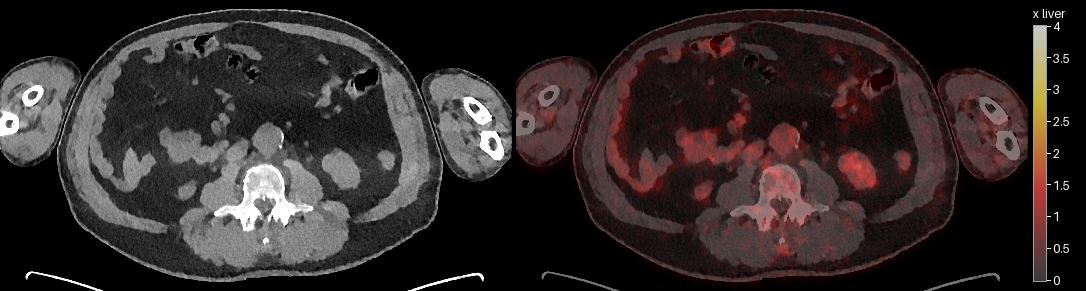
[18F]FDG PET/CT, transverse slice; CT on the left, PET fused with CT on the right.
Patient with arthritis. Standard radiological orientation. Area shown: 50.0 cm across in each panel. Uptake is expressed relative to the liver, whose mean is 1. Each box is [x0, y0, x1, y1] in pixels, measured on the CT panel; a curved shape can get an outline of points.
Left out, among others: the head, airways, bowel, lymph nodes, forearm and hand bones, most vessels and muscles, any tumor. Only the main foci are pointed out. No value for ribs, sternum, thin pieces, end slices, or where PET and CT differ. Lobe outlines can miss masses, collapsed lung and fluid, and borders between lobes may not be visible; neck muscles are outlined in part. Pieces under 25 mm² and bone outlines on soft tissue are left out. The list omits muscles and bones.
The slice passes through the abdomen.
Left kidney, [324, 152, 358, 188], mean uptake 1.2 times the liver's. Right kidney: [179, 184, 192, 197]. Liver: [124, 150, 139, 186]. Aorta [252, 124, 283, 154]: mean uptake 0.8 times the liver's. Inferior vena cava [227, 143, 246, 160]: mean uptake 0.8 times the liver's.